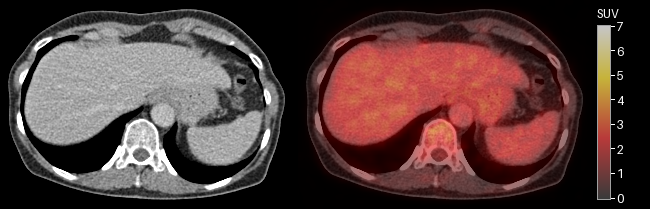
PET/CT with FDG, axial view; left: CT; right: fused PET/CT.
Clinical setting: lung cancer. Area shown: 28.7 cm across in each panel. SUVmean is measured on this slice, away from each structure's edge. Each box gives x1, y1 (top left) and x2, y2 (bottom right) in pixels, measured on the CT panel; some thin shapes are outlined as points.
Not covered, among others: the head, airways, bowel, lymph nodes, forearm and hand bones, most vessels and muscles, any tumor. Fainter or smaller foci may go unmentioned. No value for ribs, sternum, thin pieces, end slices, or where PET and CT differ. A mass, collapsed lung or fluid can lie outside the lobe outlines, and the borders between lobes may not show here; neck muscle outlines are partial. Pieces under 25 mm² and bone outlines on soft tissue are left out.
Lower chest and upper abdomen.
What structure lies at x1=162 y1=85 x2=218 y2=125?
Stomach, SUVmean about 2.6.
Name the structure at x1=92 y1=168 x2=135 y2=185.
Right deep back muscles, SUVmean about 1.0.
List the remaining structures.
Right lower lobe: outline 137,109 138,113 125,121 115,151 95,170 68,171 51,164 32,144 25,128 32,137 46,145 79,145 and outline 55,40 59,40 58,44 49,48 34,66 25,89 22,104 23,83 34,64 37,52; SUVmean about 0.7
Left lower lobe: outline 174,126 176,150 189,162 222,168 253,156 244,167 218,181 189,181 172,167 163,145 166,134 and x1=253 y1=66 x2=258 y2=79; SUVmean about 0.8
Vertebra: x1=117 y1=120 x2=164 y2=170; SUVmean about 2.7
Liver: x1=25 y1=43 x2=230 y2=144; SUVmean about 2.6
Left deep back muscles: x1=143 y1=171 x2=188 y2=191; SUVmean about 0.8
Left ribs: x1=251 y1=54 x2=262 y2=68 and x1=265 y1=91 x2=270 y2=104 and x1=260 y1=131 x2=268 y2=148 and x1=159 y1=149 x2=175 y2=173 and x1=205 y1=178 x2=228 y2=188
Inferior vena cava: x1=119 y1=100 x2=131 y2=110
Spleen: x1=186 y1=111 x2=261 y2=164; SUVmean about 2.2
Left upper lobe: x1=231 y1=48 x2=242 y2=56
Aorta: x1=151 y1=103 x2=175 y2=127; SUVmean about 2.2
Right ribs: x1=34 y1=38 x2=50 y2=50 and x1=20 y1=71 x2=27 y2=84 and x1=17 y1=112 x2=24 y2=134 and x1=103 y1=146 x2=122 y2=169 and x1=54 y1=168 x2=76 y2=179